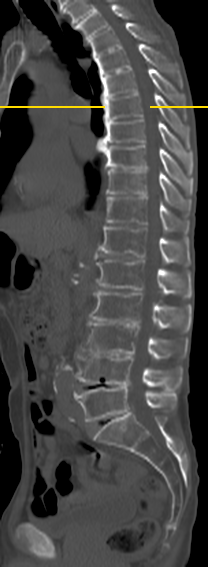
Sagittal CT along the spine; the yellow line, broken over the vertebra, marks the level of the next picture.
The line runs through the body of T7.
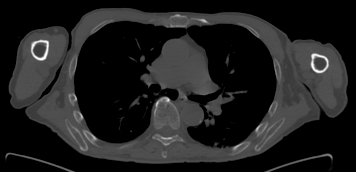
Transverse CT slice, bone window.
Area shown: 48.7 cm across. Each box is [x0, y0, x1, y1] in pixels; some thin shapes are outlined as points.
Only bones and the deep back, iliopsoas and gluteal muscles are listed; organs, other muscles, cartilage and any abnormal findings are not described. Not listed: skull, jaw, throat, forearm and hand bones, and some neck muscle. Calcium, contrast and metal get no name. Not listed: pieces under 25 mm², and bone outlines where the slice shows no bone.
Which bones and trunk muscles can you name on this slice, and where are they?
Anatomy:
Part of T6: [162, 151, 166, 157]
T7 vertebra: [154, 101, 179, 128] and [152, 135, 183, 145]
Left 3rd rib: [240, 24, 258, 36]
Left 4th rib: [274, 59, 280, 80]
Left 5th rib: [269, 101, 277, 115]
Left 6th rib: [256, 123, 267, 136]
Left 7th rib: [231, 141, 250, 155]
Right 3rd rib: [90, 20, 113, 33]
Right 4th rib: [69, 55, 76, 76]
Right 5th rib: [69, 93, 76, 104]
Right 6th rib: [73, 111, 82, 122]
Right 7th rib: [83, 130, 97, 146]
Right 8th rib: [120, 143, 132, 147]
Sternum: [167, 14, 189, 26]
Left humerus: [310, 53, 329, 73]
Right humerus: [30, 39, 49, 60]
Left scapula: outline 282,118 283,122 278,129 256,150 255,146 261,141 267,128
Right scapula: outline 66,120 78,128 87,145 86,150 80,148 70,133
Left deep back muscles: [169, 143, 197, 156]
Right deep back muscles: [141, 141, 161, 155]